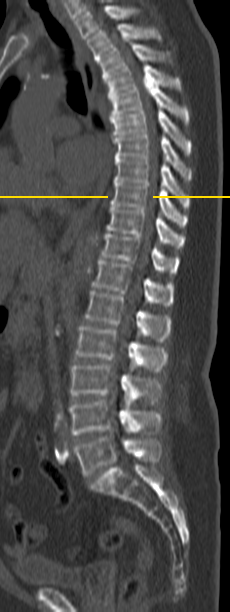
The yellow line on this side view shows where the following axial slice lies.
The line crosses the T9 vertebral body.
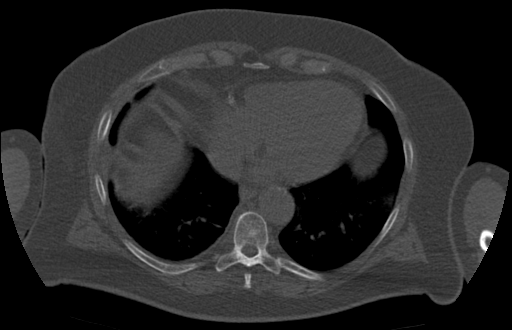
Axial CT, bone window.
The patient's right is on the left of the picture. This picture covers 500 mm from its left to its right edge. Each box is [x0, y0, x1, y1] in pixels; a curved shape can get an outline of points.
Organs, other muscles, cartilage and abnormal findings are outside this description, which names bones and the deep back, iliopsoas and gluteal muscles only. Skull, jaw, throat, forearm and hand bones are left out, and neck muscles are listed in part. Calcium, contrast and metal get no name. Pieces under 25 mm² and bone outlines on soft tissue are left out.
[{"structure": "part of T8", "location": "[244, 273, 250, 287]"}, {"structure": "T9 vertebra", "location": "[215, 211, 279, 273]"}, {"structure": "left 6th rib", "location": "[372, 85, 396, 112]"}, {"structure": "left 7th rib", "location": "[403, 140, 411, 172]"}, {"structure": "left 8th rib", "location": "[374, 208, 397, 245]"}, {"structure": "left 9th rib", "location": "outline 276,257 290,260 317,274 320,278 298,275 282,267"}, {"structure": "right 6th rib", "location": "[140, 62, 159, 79]"}, {"structure": "right 7th rib", "location": "[97, 111, 110, 141]"}, {"structure": "right 8th rib", "location": "[95, 176, 105, 204]"}, {"structure": "right 9th rib", "location": "outline 126,240 158,262 169,265 200,264 185,272 161,272 138,258 127,247"}, {"structure": "left humerus", "location": "[479, 228, 493, 250]"}, {"structure": "left deep back muscles", "location": "[252, 270, 300, 295]"}, {"structure": "right deep back muscles", "location": "[188, 268, 242, 290]"}]